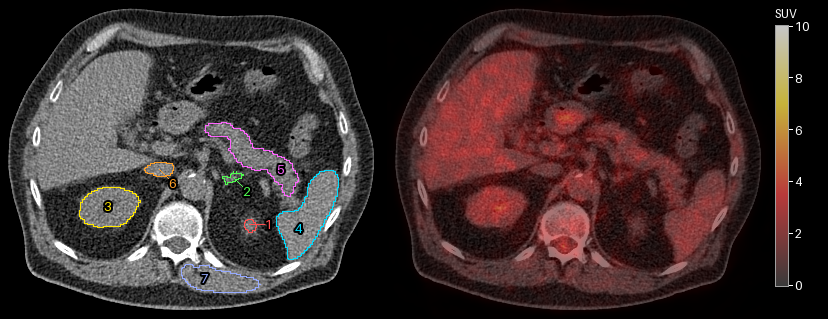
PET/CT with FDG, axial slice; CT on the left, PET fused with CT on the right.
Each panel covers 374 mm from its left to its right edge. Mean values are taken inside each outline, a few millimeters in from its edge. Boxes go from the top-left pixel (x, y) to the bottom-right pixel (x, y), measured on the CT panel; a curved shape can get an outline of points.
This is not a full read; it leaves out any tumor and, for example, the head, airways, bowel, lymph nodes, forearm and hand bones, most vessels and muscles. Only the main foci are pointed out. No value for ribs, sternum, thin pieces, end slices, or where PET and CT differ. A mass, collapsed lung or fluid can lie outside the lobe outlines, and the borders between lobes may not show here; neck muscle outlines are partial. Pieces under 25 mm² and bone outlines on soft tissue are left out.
Abdominal level.
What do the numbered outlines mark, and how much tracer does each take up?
1: left kidney
2: left adrenal gland
3: right kidney, SUVmean about 2.7, similar to the liver
4: spleen, SUVmean about 2.0, below the liver
5: pancreas, SUVmean about 1.9, below the liver
6: inferior vena cava, SUVmean about 1.4, below the liver
7: left deep back muscles, SUVmean about 1.1
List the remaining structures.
Liver: (37, 50) to (155, 190); SUVmean about 2.5
Stomach: (161, 70) to (227, 129); SUVmean about 1.6; within 1 cm of its outline or inside it: peak SUV 4.5 in this picture
Aorta: (181, 174) to (206, 199); SUVmean about 2.0, below the liver
Portal and splenic vein: (150, 140) to (176, 155) and (221, 147) to (235, 164) and (287, 197) to (295, 201); SUVmean about 1.9, below the liver
Right deep back muscles: (93, 259) to (169, 283); SUVmean about 1.0
Vertebra: (154, 203) to (201, 263); SUVmean about 2.4
Right ribs: (50, 82) to (61, 101) and (33, 128) to (39, 146) and (31, 180) to (39, 207) and (56, 242) to (76, 258) and (130, 246) to (148, 259)
Left ribs: (339, 113) to (346, 133) and (344, 157) to (350, 175) and (324, 208) to (338, 230) and (204, 250) to (220, 266) and (271, 262) to (298, 275)
Increased uptake in or close to the right kidney lies at (108, 206) to (115, 210); peak SUV 4.4 in this picture.